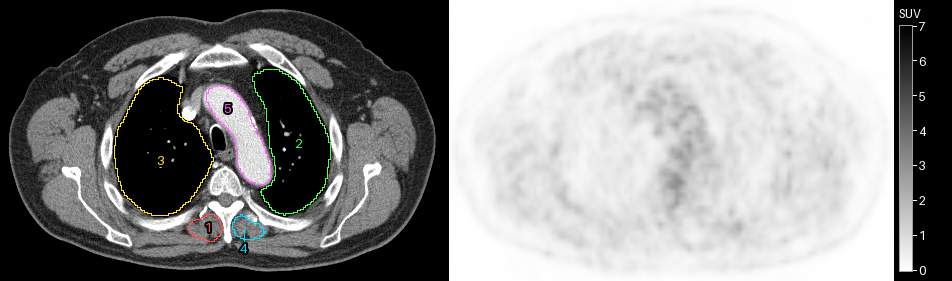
18F-FDG PET/CT, transverse slice; left: CT; right: PET, darker meaning more uptake.
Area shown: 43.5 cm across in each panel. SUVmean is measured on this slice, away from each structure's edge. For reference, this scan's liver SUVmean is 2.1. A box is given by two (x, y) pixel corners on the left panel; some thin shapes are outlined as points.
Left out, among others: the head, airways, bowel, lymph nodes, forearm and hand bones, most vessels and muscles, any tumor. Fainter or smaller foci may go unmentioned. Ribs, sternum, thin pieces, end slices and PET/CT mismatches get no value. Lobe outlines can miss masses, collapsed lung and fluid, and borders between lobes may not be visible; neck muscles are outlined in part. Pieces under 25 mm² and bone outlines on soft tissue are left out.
Chest.
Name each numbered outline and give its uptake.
1: right deep back muscles, SUVmean about 0.9
2: left upper lobe, SUVmean about 0.7, well below the liver
3: right upper lobe, SUVmean about 0.5, well below the liver
4: left deep back muscles, SUVmean about 0.6
5: aorta, SUVmean about 1.6, below the liver
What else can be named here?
Left scapula: outline (374, 163) (378, 163) (381, 168) (368, 180) (367, 195) (362, 204) (343, 222) (339, 240) (323, 246) (323, 239) (337, 229) (363, 198) (363, 168); SUVmean about 0.8
Right scapula: outline (63, 167) (79, 169) (80, 195) (83, 201) (104, 223) (127, 235) (129, 245) (107, 237) (107, 228) (80, 200) (77, 183) (63, 173); SUVmean about 1.1
Sternum: (192, 44)-(245, 66)
Vertebrae (parts of two levels): (211, 166)-(243, 195) and outline (211, 202) (223, 208) (242, 203) (242, 207) (231, 217) (228, 226) (231, 238) (228, 242) (224, 239) (223, 222) (214, 210) (208, 205) (200, 216) (201, 211) and (248, 214)-(256, 221); SUVmean about 2.2
Right ribs: (135, 62)-(165, 88) and (101, 128)-(111, 167) and (104, 183)-(123, 210) and outline (190, 211) (192, 211) (187, 219) (165, 229) (152, 229) (141, 222) (173, 219)
Left ribs: (278, 54)-(305, 84) and (329, 117)-(340, 161) and (325, 176)-(340, 205) and outline (245, 195) (274, 216) (308, 222) (299, 229) (263, 223) (246, 201)